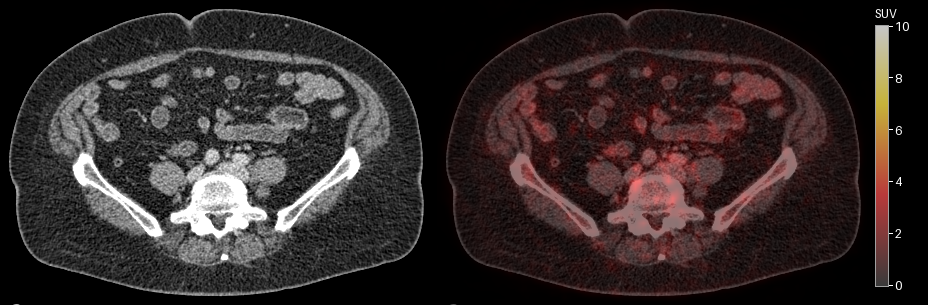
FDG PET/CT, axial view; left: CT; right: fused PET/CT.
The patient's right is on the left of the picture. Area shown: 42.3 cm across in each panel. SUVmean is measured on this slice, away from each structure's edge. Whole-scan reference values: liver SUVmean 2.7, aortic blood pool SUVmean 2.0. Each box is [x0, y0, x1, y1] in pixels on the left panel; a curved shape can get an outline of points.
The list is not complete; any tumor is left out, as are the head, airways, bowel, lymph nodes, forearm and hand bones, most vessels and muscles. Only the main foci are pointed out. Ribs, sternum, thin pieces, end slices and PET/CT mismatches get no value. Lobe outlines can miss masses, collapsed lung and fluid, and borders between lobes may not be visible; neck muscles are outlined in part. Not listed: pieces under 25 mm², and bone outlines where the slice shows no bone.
Lower abdomen, at the iliac crests.
Left iliac artery: [233, 153, 250, 164]. Right iliac artery at [205, 150, 218, 164]. Left iliac vein [222, 162, 249, 181]: SUVmean 1.6, below the liver. Right common iliac vein: [187, 166, 202, 182]. The left deep back muscles are at [230, 230, 276, 261], SUVmean 0.8. Right deep back muscles [163, 228, 216, 264]: SUVmean 0.8. Left gluteus medius, [300, 183, 347, 224], SUVmean 0.6. The right gluteus medius is at [82, 190, 141, 235], SUVmean 0.7. Left psoas, [251, 157, 284, 187], SUVmean 1.0. Right psoas, [151, 162, 184, 193], SUVmean 1.0. The left ilium is at outline 349,145 356,147 359,171 321,192 297,216 290,229 285,232 275,229 278,212 290,207 322,181 337,166, SUVmean 1.4. The right ilium is at outline 82,150 91,156 94,168 111,187 156,219 159,237 151,237 116,200 90,184 77,181 72,165, SUVmean 1.4. Vertebrae (parts of two levels), [195, 173, 243, 189] and [171, 188, 265, 238] and [200, 228, 207, 234] and [221, 255, 227, 260], SUVmean 1.3.